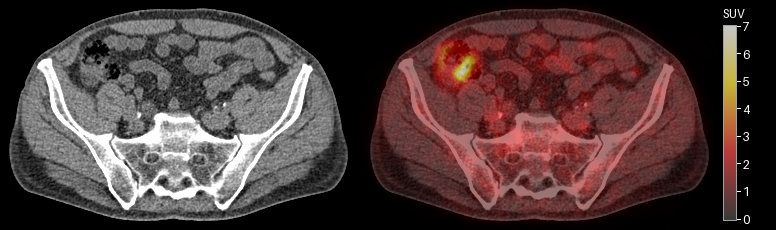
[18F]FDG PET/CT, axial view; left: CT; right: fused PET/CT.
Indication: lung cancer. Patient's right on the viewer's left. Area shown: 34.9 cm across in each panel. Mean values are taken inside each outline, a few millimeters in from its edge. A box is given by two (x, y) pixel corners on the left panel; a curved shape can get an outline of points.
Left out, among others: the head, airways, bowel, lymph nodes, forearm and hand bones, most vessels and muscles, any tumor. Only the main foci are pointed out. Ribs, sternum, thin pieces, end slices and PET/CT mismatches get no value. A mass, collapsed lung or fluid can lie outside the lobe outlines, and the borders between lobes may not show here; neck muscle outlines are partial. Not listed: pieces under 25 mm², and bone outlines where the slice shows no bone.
The slice passes through the pelvis.
Outlined structures:
- Left iliac artery: (222, 102)-(229, 110)
- Right iliac artery: (126, 95)-(134, 104)
- Left iliac vein: (202, 111)-(229, 128); SUVmean 1.7
- Right iliac vein: (124, 105)-(137, 122)
- Left deep back muscles: (182, 199)-(209, 210)
- Right deep back muscles: (139, 194)-(168, 210); SUVmean 0.8
- Left gluteus maximus: outline (296, 165) (308, 165) (305, 175) (279, 185) (251, 202) (241, 202) (256, 182); SUVmean 0.9
- Right gluteus maximus: outline (45, 165) (60, 166) (94, 183) (111, 202) (99, 204) (56, 181) (45, 173); SUVmean 0.7
- Left gluteus medius: outline (324, 94) (331, 100) (331, 128) (325, 144) (302, 158) (278, 165) (253, 178) (253, 168) (267, 152) (312, 121) (316, 105); SUVmean 1.0
- Right gluteus medius: outline (27, 97) (31, 97) (40, 118) (53, 131) (94, 160) (100, 169) (98, 176) (84, 175) (47, 158) (30, 145) (22, 124) (22, 105); SUVmean 0.9
- Left gluteus minimus: outline (310, 77) (315, 77) (322, 86) (314, 111) (302, 127) (275, 141) (298, 118); SUVmean 1.0
- Right gluteus minimus: outline (39, 79) (43, 80) (49, 107) (74, 134) (75, 139) (56, 130) (36, 107) (35, 86); SUVmean 0.9
- Left iliopsoas: (229, 66)-(300, 131); SUVmean 1.0
- Right iliopsoas: (61, 77)-(125, 131); SUVmean 1.0
- Left ilium: outline (303, 65) (311, 66) (311, 71) (297, 118) (265, 146) (237, 195) (225, 208) (219, 208) (215, 204) (216, 183) (241, 148) (241, 135) (258, 134) (281, 116); SUVmean 1.4
- Right ilium: outline (44, 59) (51, 59) (64, 104) (71, 114) (95, 134) (111, 135) (109, 147) (129, 169) (137, 189) (134, 202) (128, 208) (122, 207) (110, 191) (106, 176) (89, 146) (53, 111) (49, 85) (44, 72) (38, 68) (38, 63); SUVmean 1.4
- Sacrum: (112, 112)-(240, 198); SUVmean 1.6
There is also increased uptake at (93, 57)-(112, 79) (peak SUV 6.6 in this picture), outside the named organs.